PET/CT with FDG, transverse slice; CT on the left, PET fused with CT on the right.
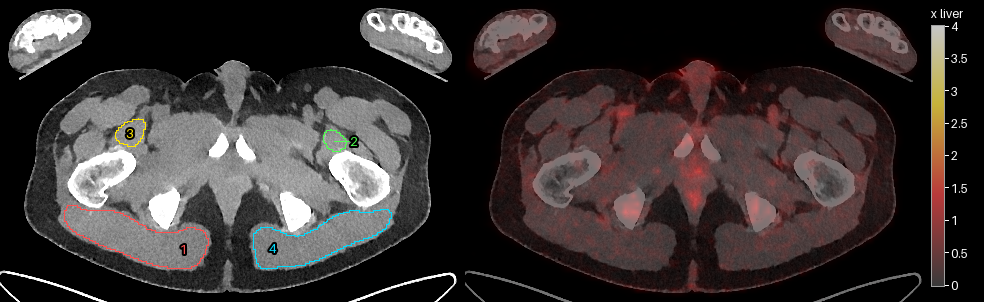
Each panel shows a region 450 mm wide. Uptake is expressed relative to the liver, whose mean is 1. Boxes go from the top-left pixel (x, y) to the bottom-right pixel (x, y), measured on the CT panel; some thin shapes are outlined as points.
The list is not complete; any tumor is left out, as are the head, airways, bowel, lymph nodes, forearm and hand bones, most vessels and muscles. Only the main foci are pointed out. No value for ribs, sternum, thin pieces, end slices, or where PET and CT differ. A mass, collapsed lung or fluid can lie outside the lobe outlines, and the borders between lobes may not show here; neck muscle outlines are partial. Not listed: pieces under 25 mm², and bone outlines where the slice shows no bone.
Pelvis.
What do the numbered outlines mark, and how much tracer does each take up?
1: right gluteus maximus, mean uptake 0.2 times the liver's
2: left iliopsoas, mean uptake 0.2 times the liver's
3: right iliopsoas, mean uptake 0.2 times the liver's
4: left gluteus maximus, mean uptake 0.2 times the liver's
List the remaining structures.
Left ischium: (279, 192) to (310, 231); mean uptake 0.4 times the liver's
Left pubic bone: (236, 135) to (256, 168)
Right ischium: (148, 191) to (180, 229); mean uptake 0.6 times the liver's
Right pubic body: (208, 134) to (227, 159)
Left femur: (330, 149) to (390, 206); mean uptake 0.1 times the liver's
Right femur: (67, 148) to (135, 206); mean uptake 0.1 times the liver's